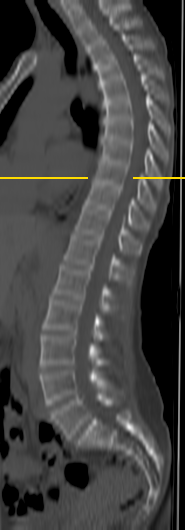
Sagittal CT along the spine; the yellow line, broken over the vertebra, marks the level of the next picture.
The line crosses the T9 vertebral body.
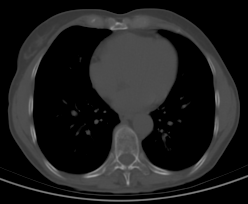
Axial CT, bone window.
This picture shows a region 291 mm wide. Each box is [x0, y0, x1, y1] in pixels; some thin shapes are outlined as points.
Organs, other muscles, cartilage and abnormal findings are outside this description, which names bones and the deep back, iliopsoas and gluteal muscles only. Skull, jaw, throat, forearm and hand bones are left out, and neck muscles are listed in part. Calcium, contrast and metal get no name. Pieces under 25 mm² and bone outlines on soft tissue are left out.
[{"structure": "part of T8", "location": "[124, 172, 129, 183]"}, {"structure": "T9 vertebra", "location": "[106, 127, 148, 174]"}, {"structure": "left 5th rib", "location": "[206, 56, 215, 73]"}, {"structure": "left 6th rib", "location": "[215, 92, 218, 106]"}, {"structure": "left 7th rib", "location": "[214, 116, 218, 134]"}, {"structure": "left 8th rib", "location": "[190, 154, 207, 173]"}, {"structure": "left 9th rib", "location": "[140, 153, 168, 174]"}, {"structure": "right 5th rib", "location": "[31, 60, 39, 79]"}, {"structure": "right 6th rib", "location": "[29, 98, 32, 116]"}, {"structure": "right 7th rib", "location": "[31, 127, 35, 143]"}, {"structure": "right 8th rib", "location": "[45, 162, 63, 178]"}, {"structure": "right 9th rib", "location": "[82, 153, 113, 177]"}, {"structure": "sternum", "location": "[109, 20, 128, 29]"}, {"structure": "left deep back muscles", "location": "[131, 171, 163, 186]"}, {"structure": "right deep back muscles", "location": "[98, 173, 123, 185]"}]